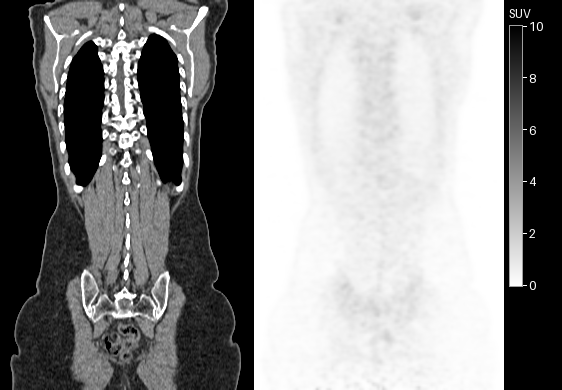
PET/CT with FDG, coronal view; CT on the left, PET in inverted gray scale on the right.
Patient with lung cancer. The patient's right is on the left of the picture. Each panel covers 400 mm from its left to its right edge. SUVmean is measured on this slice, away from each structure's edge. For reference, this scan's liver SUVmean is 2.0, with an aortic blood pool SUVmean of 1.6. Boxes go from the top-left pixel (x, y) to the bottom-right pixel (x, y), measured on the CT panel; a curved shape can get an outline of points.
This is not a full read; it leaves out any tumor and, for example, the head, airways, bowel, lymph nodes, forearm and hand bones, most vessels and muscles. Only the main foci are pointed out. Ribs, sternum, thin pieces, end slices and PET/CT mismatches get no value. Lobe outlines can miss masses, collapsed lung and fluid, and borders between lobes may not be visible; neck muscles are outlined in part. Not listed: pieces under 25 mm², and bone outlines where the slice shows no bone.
The plane lies in the back part of the trunk.
| Structure | Location | Uptake |
|---|---|---|
| left lower lobe | (138, 62) to (182, 181) | SUVmean 0.5, well below the liver |
| right lower lobe | (64, 64) to (102, 183) | SUVmean 0.5, well below the liver |
| left upper lobe | (140, 36) to (176, 66) | SUVmean 0.4, well below the liver |
| right upper lobe | (70, 41) to (98, 70) | SUVmean 0.5, well below the liver |
| left deep back muscles | (130, 156) to (165, 291) and (124, 9) to (142, 40) and (138, 144) to (144, 149) | SUVmean 0.7 |
| right deep back muscles | (85, 157) to (124, 291) and (101, 13) to (118, 40) and (107, 144) to (113, 147) | SUVmean 0.7 |
| left gluteus maximus | (138, 285) to (182, 389) | SUVmean 0.4 |
| right gluteus maximus | (68, 277) to (110, 389) | SUVmean 0.5 |
| left ilium | (152, 272) to (168, 318) | SUVmean 1.1 |
| right ilium | (81, 270) to (98, 314) | SUVmean 1.2 |
| sacrum | (91, 287) to (154, 321) | SUVmean 1.2 |
| left scapula | outline (202, 6) (206, 7) (206, 12) (191, 30) (187, 39) (188, 48) (192, 54) (193, 66) (192, 87) (189, 95) (191, 56) (186, 46) (187, 37) (182, 31) (175, 31) (169, 28) (172, 24) (178, 30) (190, 28) | SUVmean 0.8 |
| right scapula | outline (45, 15) (56, 34) (59, 36) (66, 34) (68, 36) (62, 36) (58, 43) (57, 61) (54, 69) (57, 84) (56, 89) (54, 85) (53, 66) (56, 59) (57, 43) (44, 20) and (70, 30) to (78, 36) | - |
| vertebrae (parts of 17 levels) | (119, 4) to (122, 10) and (120, 19) to (122, 25) and (117, 30) to (124, 38) and (103, 39) to (110, 46) and (111, 39) to (139, 53) and (122, 52) to (135, 65) and (105, 54) to (118, 66) and (123, 64) to (132, 76) and (108, 66) to (116, 76) and (108, 79) to (116, 96) and (124, 79) to (132, 95) and (124, 94) to (135, 111) and (107, 96) to (119, 113) and (106, 112) to (139, 130) and (119, 131) to (139, 149) and (109, 133) to (115, 140) and (109, 148) to (115, 155) and (122, 152) to (130, 166) and (113, 165) to (115, 170) and (136, 167) to (138, 171) and (122, 172) to (129, 183) and (124, 193) to (128, 203) and (126, 214) to (129, 226) and (125, 234) to (129, 248) and (124, 253) to (128, 265) and (123, 270) to (127, 278) | SUVmean 1.3 |
| right ribs | (77, 32) to (90, 44) and (93, 37) to (102, 46) and (98, 52) to (105, 59) and (65, 56) to (71, 68) and (103, 64) to (108, 72) and (61, 73) to (66, 83) and (104, 79) to (108, 87) and (59, 88) to (64, 98) and (104, 96) to (109, 104) and (58, 105) to (62, 115) and (102, 111) to (107, 123) and (59, 122) to (63, 134) and (102, 129) to (108, 138) and (60, 142) to (65, 153) and (99, 156) to (105, 166) and (65, 163) to (69, 173) and (75, 184) to (83, 190) | - |
| left ribs | (149, 28) to (174, 44) and (139, 37) to (147, 46) and (134, 51) to (140, 57) and (177, 54) to (182, 63) and (131, 64) to (136, 72) and (178, 67) to (184, 76) and (132, 79) to (137, 89) and (180, 82) to (184, 91) and (135, 92) to (139, 102) and (181, 97) to (185, 110) and (137, 107) to (143, 119) and (183, 112) to (186, 125) and (140, 126) to (146, 134) and (183, 133) to (187, 145) and (146, 150) to (151, 160) and (183, 154) to (187, 166) and (176, 182) to (182, 190) | - |